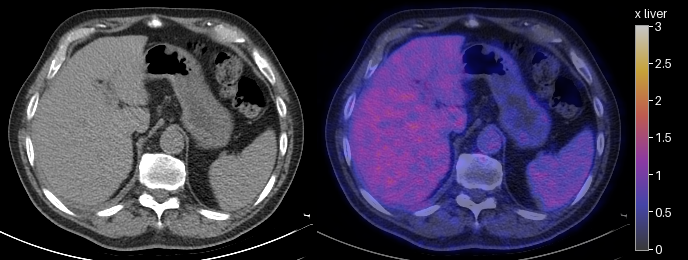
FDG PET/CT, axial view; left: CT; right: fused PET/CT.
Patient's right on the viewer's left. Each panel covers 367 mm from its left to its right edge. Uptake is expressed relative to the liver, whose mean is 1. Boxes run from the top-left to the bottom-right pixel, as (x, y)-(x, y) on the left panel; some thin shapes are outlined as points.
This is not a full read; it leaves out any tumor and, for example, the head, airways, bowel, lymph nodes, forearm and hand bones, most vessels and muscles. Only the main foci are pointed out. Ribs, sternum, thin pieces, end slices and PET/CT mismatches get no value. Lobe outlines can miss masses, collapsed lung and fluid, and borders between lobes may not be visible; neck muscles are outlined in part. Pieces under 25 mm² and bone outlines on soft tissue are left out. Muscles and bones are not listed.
Abdomen.
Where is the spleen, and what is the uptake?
At (208, 130)-(277, 210); mean uptake 0.8 times the liver's.
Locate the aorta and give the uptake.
At (160, 129)-(183, 153); mean uptake 0.7 times the liver's.
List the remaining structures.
Portal and splenic vein: (103, 88)-(118, 105)
Stomach: (144, 43)-(233, 148); mean uptake 0.4 times the liver's
Liver: (32, 35)-(150, 205); mean uptake on this slice 1.0 times the whole liver's mean
Inferior vena cava: (126, 124)-(136, 133)